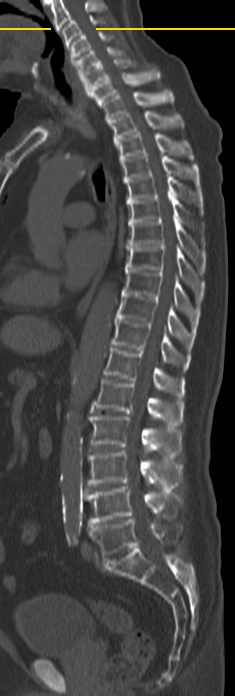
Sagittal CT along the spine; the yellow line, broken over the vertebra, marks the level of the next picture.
The line runs through the body of C3.
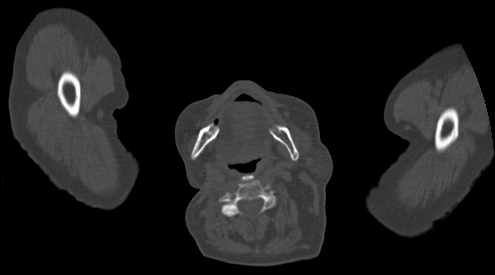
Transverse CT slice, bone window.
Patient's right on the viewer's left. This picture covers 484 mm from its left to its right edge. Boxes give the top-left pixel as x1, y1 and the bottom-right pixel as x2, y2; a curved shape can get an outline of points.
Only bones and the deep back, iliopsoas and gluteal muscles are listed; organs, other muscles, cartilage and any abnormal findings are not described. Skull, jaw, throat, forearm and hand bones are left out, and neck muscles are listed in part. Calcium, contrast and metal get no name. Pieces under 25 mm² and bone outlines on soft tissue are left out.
Part of C2: x1=241 y1=175 x2=253 y2=180. The C3 vertebra is at x1=218 y1=181 x2=276 y2=215. The left humerus is at x1=435 y1=107 x2=458 y2=152. The right humerus is at x1=57 y1=69 x2=80 y2=118.